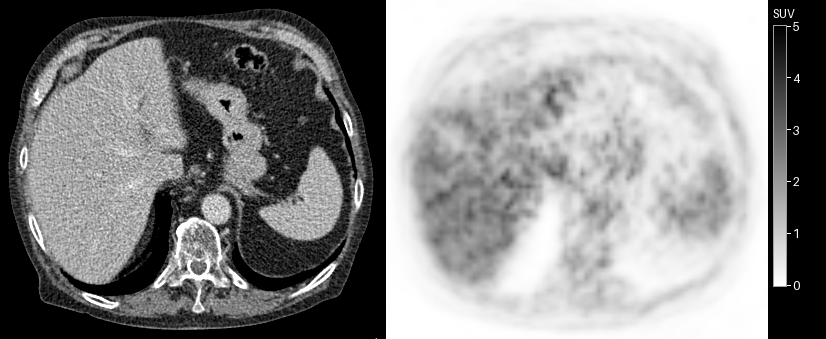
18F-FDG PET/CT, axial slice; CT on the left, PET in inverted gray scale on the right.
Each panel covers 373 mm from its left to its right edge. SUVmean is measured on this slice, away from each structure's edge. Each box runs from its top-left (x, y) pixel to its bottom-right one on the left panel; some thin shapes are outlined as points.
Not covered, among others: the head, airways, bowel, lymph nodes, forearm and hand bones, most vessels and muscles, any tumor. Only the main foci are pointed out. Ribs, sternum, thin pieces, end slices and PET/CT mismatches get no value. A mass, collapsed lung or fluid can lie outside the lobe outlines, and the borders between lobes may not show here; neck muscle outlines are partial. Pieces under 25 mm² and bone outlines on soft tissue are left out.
Level of the lung bases and upper abdomen.
| Structure | Location | Uptake |
|---|---|---|
| liver | (27, 37) to (188, 282) | SUVmean 1.8 |
| left lower lobe | outline (235, 248) (253, 272) (269, 279) (286, 279) (319, 268) (285, 287) (263, 288) (249, 281) (236, 267) (233, 261) and (335, 109) to (352, 156) and (326, 246) to (340, 262) and (327, 92) to (336, 107) | - |
| right lower lobe | outline (166, 197) (171, 208) (166, 255) (148, 284) (129, 293) (104, 295) (84, 290) (70, 281) (105, 286) (119, 282) (139, 268) (155, 250) (161, 230) (161, 203) | SUVmean 0.1 |
| spleen | (260, 148) to (342, 239) | SUVmean 1.6 |
| stomach | (186, 80) to (266, 194) | SUVmean 1.1 |
| aorta | (201, 194) to (231, 224) | SUVmean 1.9 |
| inferior vena cava | (158, 168) to (175, 181) | - |
| left deep back muscles | (204, 288) to (271, 315) | SUVmean 0.9 |
| right deep back muscles | (130, 288) to (191, 313) | SUVmean 0.7 |
| vertebrae (parts of two levels) | (167, 219) to (228, 287) and (193, 288) to (203, 313) | SUVmean 1.1 |
| right ribs | (33, 89) to (42, 105) and (19, 148) to (26, 170) and (29, 215) to (45, 250) and (153, 264) to (173, 287) and (83, 294) to (119, 308) | - |
| left ribs | (344, 114) to (352, 136) and (355, 180) to (362, 208) and (290, 265) to (334, 296) and (229, 270) to (246, 287) | - |